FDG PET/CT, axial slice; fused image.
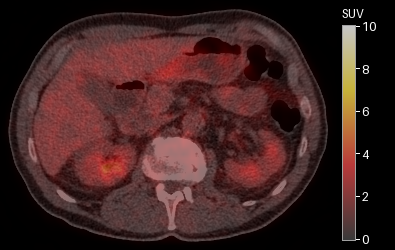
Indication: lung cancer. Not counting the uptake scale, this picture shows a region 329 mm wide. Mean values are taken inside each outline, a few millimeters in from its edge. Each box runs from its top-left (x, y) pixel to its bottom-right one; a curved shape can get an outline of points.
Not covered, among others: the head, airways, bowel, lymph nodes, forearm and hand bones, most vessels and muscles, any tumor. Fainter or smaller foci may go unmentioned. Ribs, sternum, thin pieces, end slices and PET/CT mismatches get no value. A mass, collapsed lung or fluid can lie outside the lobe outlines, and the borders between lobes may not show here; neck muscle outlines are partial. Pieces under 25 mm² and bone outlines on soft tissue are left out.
Abdominal level.
Structures:
Gallbladder: (78, 69) to (109, 108); SUVmean 1.3
Left kidney: (224, 129) to (285, 185); SUVmean 2.4
Right kidney: (75, 140) to (135, 185); SUVmean 2.5
Liver: outline (115, 35) (124, 40) (198, 39) (164, 60) (155, 70) (146, 71) (135, 79) (106, 79) (94, 71) (79, 70) (78, 91) (102, 111) (111, 125) (111, 133) (82, 145) (54, 174) (47, 173) (39, 159) (33, 131) (42, 94) (76, 46) (84, 41); SUVmean 1.9
Pancreas: (141, 85) to (174, 114); SUVmean 1.7
Stomach: (150, 35) to (245, 84); SUVmean 1.9
Aorta: (183, 112) to (205, 133); SUVmean 1.5
Inferior vena cava: (138, 115) to (160, 133)
Left deep back muscles: (178, 198) to (240, 230); SUVmean 0.8
Right deep back muscles: (104, 195) to (165, 230); SUVmean 0.7
Left psoas: (206, 152) to (215, 185)
Right psoas: (133, 166) to (143, 182)
Vertebrae (parts of two levels): (152, 137) to (205, 181) and (143, 160) to (177, 179) and (156, 183) to (163, 193) and (184, 186) to (192, 202) and (158, 191) to (183, 228); SUVmean 1.6
Right ribs: (29, 138) to (35, 159) and (56, 189) to (74, 201)
Left ribs: (301, 98) to (311, 114) and (300, 137) to (306, 154) and (273, 180) to (285, 193) and (244, 200) to (255, 205)
Increased uptake in or close to the right kidney lies at (102, 164) to (120, 173); peak SUV 4.6 in this picture.